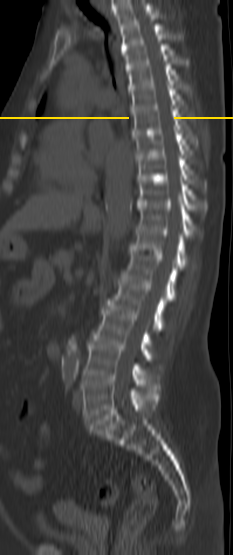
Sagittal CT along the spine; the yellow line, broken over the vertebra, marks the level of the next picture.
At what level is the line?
The line crosses the T7 vertebral body.
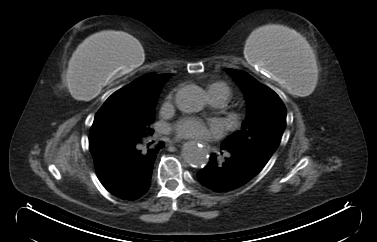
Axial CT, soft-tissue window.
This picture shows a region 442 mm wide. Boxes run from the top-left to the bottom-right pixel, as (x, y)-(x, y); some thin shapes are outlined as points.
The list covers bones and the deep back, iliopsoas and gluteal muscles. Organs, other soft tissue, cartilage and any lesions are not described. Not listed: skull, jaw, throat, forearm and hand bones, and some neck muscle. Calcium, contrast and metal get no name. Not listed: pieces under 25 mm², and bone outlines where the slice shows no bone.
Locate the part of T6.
At (173, 199)-(176, 209).
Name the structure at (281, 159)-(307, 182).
Left scapula.
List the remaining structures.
T7: (157, 157)-(194, 198)
Right paraspinal muscles: (148, 198)-(170, 212)
Sternum: (187, 63)-(204, 72)
Left paraspinal muscles: (179, 196)-(207, 209)
Right ribs: (101, 89)-(116, 100) and (85, 115)-(92, 126) and (82, 137)-(87, 151) and (91, 174)-(114, 202)
Right scapula: (49, 165)-(60, 178)
Left ribs: (272, 86)-(286, 100) and (287, 109)-(292, 124) and (281, 127)-(290, 144) and (254, 152)-(277, 183)